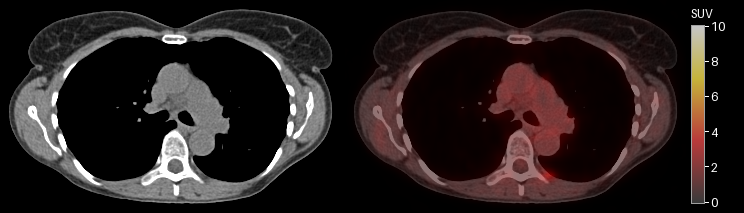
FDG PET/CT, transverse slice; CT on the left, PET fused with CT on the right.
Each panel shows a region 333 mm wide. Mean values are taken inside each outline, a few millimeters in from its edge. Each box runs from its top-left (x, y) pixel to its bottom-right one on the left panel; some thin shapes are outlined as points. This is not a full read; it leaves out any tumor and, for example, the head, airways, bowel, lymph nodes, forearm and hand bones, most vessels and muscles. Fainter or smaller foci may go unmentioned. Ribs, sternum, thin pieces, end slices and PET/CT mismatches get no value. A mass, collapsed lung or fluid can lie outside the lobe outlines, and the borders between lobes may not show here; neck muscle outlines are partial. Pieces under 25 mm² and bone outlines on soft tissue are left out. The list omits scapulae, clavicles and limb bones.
Chest.
| Structure | Location | Uptake |
|---|---|---|
| left lower lobe | (194, 133) to (280, 180) | SUVmean 0.4 |
| right lower lobe | (64, 121) to (175, 179) | SUVmean 0.3 |
| left upper lobe | (182, 38) to (289, 142) | SUVmean 0.3 |
| right upper lobe | (57, 38) to (184, 134) | SUVmean 0.3 |
| aorta | (159, 64) to (187, 92) and (188, 129) to (213, 156) | SUVmean 1.8 |
| pulmonary artery | (173, 80) to (226, 131) | SUVmean 1.8 |
| left deep back muscles | (181, 180) to (215, 197) | SUVmean 1.1 |
| right deep back muscles | (141, 180) to (172, 196) | SUVmean 1.2 |
| sternum | (162, 34) to (185, 43) | - |
| vertebrae (parts of two levels) | outline (169, 132) (181, 135) (187, 146) (188, 167) (201, 180) (190, 176) (178, 180) (160, 176) (143, 185) (142, 178) (162, 164) (163, 138) and (172, 184) to (178, 194) | SUVmean 1.3 |
| right ribs | (64, 64) to (75, 79) and (51, 93) to (56, 105) and (51, 115) to (56, 128) and (59, 135) to (66, 151) and (74, 161) to (100, 185) | - |
| left ribs | (264, 52) to (280, 69) and (287, 86) to (294, 95) and (290, 104) to (295, 114) and (287, 123) to (292, 135) and (261, 149) to (280, 176) | - |